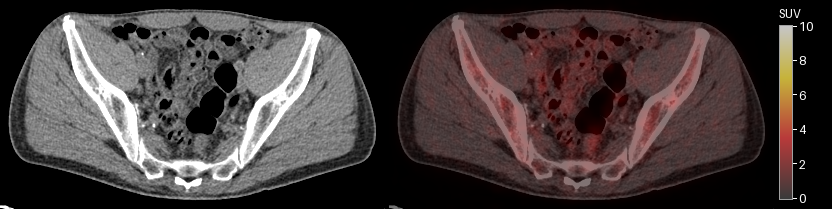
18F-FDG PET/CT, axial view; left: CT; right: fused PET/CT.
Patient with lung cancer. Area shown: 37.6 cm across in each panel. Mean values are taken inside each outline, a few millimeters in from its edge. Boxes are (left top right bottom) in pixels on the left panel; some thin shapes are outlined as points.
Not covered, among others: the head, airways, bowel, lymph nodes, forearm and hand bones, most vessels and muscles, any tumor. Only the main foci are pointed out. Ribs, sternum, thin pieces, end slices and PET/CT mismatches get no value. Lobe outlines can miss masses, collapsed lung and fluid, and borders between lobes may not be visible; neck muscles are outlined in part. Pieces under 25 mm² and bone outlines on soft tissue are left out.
The slice passes through the pelvis.
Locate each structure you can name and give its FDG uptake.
| Structure | Location | Uptake |
|---|---|---|
| left iliac artery | (236 60 244 68) | - |
| right iliac artery | (136 52 142 61) | - |
| left iliac vein | (237 75 247 91) | - |
| right iliac vein | (137 58 148 76) | - |
| left gluteus maximus | outline 345,122 352,128 352,141 344,150 282,168 252,184 242,187 236,184 242,172 279,146 309,139 | SUVmean 0.5 |
| right gluteus maximus | outline 29,106 51,122 87,135 133,163 142,175 142,181 129,181 105,168 37,147 26,124 | SUVmean 0.5 |
| left gluteus medius | outline 337,49 344,55 349,72 352,88 349,110 321,127 276,141 277,132 325,90 330,82 331,58 | SUVmean 0.6 |
| right gluteus medius | outline 42,42 47,45 56,81 107,128 107,134 91,133 70,122 60,121 31,101 29,75 32,57 | SUVmean 0.6 |
| left gluteus minimus | outline 320,42 332,46 324,84 304,107 288,114 290,106 313,77 314,55 | SUVmean 0.6 |
| right gluteus minimus | outline 57,31 64,40 68,65 95,102 96,111 89,110 77,99 54,67 51,38 | SUVmean 0.7 |
| left iliopsoas | (243 31 305 91) | SUVmean 0.7 |
| right iliopsoas | (80 25 135 87) | SUVmean 0.7 |
| left ilium | outline 308,29 315,29 319,34 309,79 252,158 240,165 240,146 249,114 257,100 272,91 293,70 305,45 | SUVmean 1.4 |
| right ilium | outline 66,15 73,20 91,64 108,82 124,92 135,111 136,156 129,158 126,154 102,109 83,87 72,67 71,52 63,30 | SUVmean 1.4 |
| sacrum | outline 140,142 160,162 190,160 215,165 224,162 236,149 239,165 228,179 214,179 213,169 205,168 199,174 199,184 186,188 177,184 177,172 167,165 162,168 162,176 148,178 137,162 | SUVmean 1.0 |